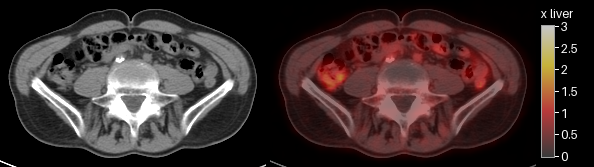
18F-FDG PET/CT, axial slice; left: CT; right: fused PET/CT.
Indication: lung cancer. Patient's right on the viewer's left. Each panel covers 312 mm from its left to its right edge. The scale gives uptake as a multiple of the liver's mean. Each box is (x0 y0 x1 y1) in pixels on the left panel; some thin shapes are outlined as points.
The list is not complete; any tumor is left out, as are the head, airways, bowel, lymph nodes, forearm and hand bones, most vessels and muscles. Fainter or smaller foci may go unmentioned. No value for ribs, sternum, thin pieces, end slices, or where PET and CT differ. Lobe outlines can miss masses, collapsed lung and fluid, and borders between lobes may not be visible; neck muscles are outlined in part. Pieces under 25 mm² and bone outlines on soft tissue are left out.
Level of the iliac crests.
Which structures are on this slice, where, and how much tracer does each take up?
Anatomy and uptake:
Left common iliac artery: (143 53 151 61)
Right iliac artery: (116 54 124 61)
Right common iliac vein: (112 62 116 67)
Left deep back muscles: (141 119 179 150); mean uptake 0.4 times the liver's
Right deep back muscles: (86 113 128 150); mean uptake 0.3 times the liver's
Right gluteus medius: (45 101 66 121)
Left psoas: (159 66 191 93); mean uptake 0.4 times the liver's
Right psoas: (74 67 106 96); mean uptake 0.3 times the liver's
Left ilium: outline 228,80 233,82 231,88 206,107 186,132 182,125 184,114
Right ilium: outline 33,78 40,80 52,93 79,113 83,123 80,135 63,112 33,88; mean uptake 0.3 times the liver's
Vertebra: (92 78 176 135); mean uptake 0.5 times the liver's